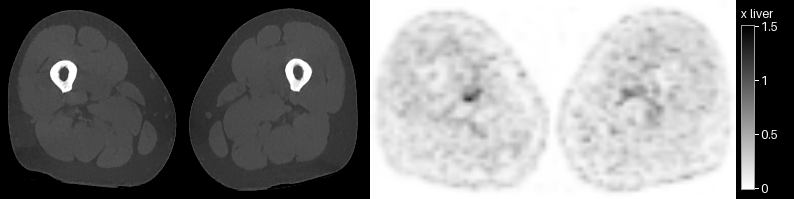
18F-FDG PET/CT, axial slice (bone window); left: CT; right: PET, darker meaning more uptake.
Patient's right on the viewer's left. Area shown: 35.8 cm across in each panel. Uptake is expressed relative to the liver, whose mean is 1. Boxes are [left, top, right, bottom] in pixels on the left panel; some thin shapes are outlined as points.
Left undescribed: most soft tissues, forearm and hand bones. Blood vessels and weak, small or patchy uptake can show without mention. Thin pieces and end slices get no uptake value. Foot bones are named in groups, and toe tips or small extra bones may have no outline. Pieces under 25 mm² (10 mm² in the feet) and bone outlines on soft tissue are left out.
Thigh level.
Anatomy and uptake:
Left femur: [284, 57, 313, 91]; mean uptake 0.2 times the liver's
Right femur: [49, 58, 78, 93]; mean uptake 0.2 times the liver's